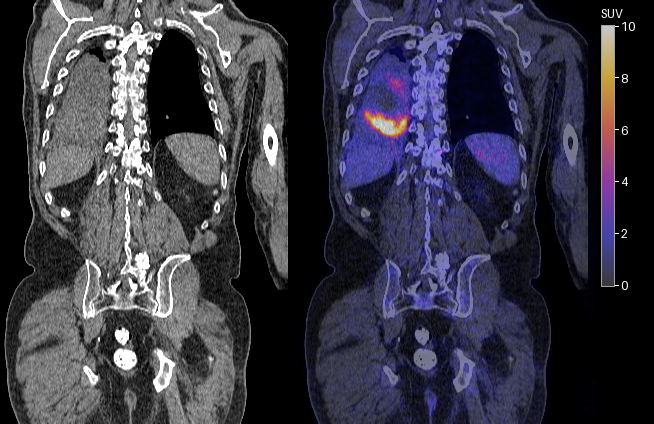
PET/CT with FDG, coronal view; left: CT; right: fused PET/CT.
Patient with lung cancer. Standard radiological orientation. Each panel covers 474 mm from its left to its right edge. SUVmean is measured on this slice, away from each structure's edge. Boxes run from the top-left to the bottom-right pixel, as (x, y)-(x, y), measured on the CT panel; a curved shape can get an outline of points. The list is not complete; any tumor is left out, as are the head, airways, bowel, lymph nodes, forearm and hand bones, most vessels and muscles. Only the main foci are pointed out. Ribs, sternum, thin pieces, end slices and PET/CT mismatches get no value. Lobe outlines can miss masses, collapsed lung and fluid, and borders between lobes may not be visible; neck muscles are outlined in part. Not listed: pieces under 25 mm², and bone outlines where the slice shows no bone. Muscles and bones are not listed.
The plane lies in the back part of the trunk.
| Structure | Location | Uptake |
|---|---|---|
| liver | (45, 144)-(92, 187) | SUVmean 1.9 |
| left lower lobe | (148, 30)-(213, 143) | SUVmean 0.4 |
| right lower lobe | (84, 49)-(105, 61) | - |
| left upper lobe | (184, 38)-(194, 55) | - |
| spleen | (165, 133)-(219, 185) | SUVmean 2.1 |
Increased uptake in the chest, right of the midline covers (61, 105)-(110, 136) (peak above SUV 10, the top of the scale). There is a focus of increased uptake in the chest, right of the midline (peak SUV 4.8 in this picture), at (84, 73)-(107, 102). There is a focus of increased uptake in the chest, right of the midline, next to a right rib (peak SUV 2.6 in this picture), at (108, 90)-(111, 93).